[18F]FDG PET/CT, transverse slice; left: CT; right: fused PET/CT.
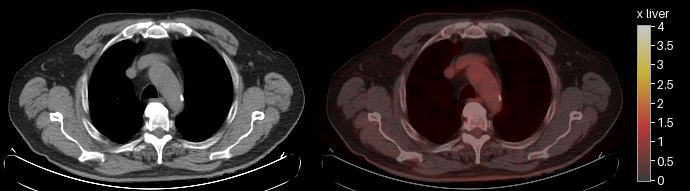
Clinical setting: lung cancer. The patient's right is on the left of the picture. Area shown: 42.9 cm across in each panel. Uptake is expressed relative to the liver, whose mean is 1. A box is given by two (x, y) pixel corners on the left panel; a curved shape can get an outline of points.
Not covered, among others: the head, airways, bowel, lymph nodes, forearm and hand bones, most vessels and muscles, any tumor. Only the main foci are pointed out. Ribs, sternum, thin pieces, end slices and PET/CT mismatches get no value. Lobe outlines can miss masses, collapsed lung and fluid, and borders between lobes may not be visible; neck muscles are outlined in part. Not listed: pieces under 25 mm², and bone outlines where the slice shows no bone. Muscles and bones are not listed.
Chest.
Left upper lobe (174, 38)-(231, 141): mean uptake 0.2 times the liver's. Right upper lobe, (89, 41)-(145, 141), mean uptake 0.2 times the liver's. Aorta, (149, 62)-(182, 112), mean uptake 0.7 times the liver's.